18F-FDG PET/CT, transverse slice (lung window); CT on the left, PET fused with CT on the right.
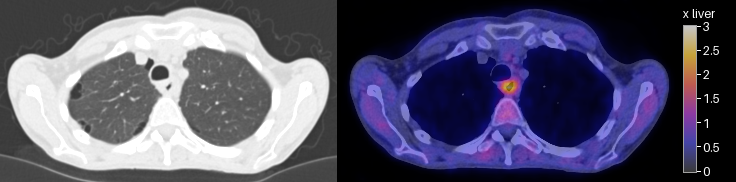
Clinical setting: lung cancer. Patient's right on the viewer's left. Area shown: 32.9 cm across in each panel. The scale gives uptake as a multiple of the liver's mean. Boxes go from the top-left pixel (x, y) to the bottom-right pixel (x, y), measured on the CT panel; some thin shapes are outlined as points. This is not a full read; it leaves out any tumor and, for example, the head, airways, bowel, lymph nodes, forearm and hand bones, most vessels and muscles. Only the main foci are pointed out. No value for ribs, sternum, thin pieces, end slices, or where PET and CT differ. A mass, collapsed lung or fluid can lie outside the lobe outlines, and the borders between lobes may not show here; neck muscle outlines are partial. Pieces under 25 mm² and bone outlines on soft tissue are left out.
Thoracic level.
Anatomy and uptake:
Left upper lobe: (179, 47) to (270, 146); mean uptake 0.3 times the liver's
Right upper lobe: (68, 53) to (161, 143); mean uptake 0.3 times the liver's
Left deep back muscles: (171, 147) to (196, 163); mean uptake 0.8 times the liver's
Right deep back muscles: (137, 145) to (163, 163); mean uptake 0.9 times the liver's
Left clavicle: (183, 33) to (197, 44)
Right clavicle: (133, 34) to (149, 48)
Left scapula: outline (303, 82) (311, 85) (310, 92) (298, 103) (292, 123) (276, 141) (273, 148) (275, 155) (271, 158) (258, 159) (271, 148) (276, 137) (291, 120) (298, 89)
Right scapula: outline (30, 85) (36, 86) (40, 92) (46, 119) (70, 148) (84, 155) (85, 161) (77, 154) (55, 151) (60, 139) (46, 122) (39, 101) (27, 93) (27, 87)
Sternum: (143, 22) to (191, 39)
Vertebrae (parts of two levels): (151, 97) to (181, 126) and (171, 130) to (199, 152) and (151, 131) to (161, 139) and (137, 140) to (150, 150) and (162, 147) to (169, 164); mean uptake 1.1 times the liver's
Right ribs: (105, 42) to (126, 59) and (67, 73) to (79, 87) and (60, 105) to (67, 119) and (116, 130) to (148, 152) and (74, 131) to (89, 143)
Left ribs: (202, 31) to (224, 50) and (247, 54) to (261, 70) and (273, 90) to (278, 109) and (256, 120) to (272, 139) and outline (183, 123) (203, 141) (217, 147) (238, 150) (238, 153) (227, 156) (201, 150) (185, 134) (182, 129)
A focus of increased uptake lies in the chest, near the midline, next to the right upper lobe, at (159, 79) to (177, 93); peak uptake 2.8 times the liver's mean.